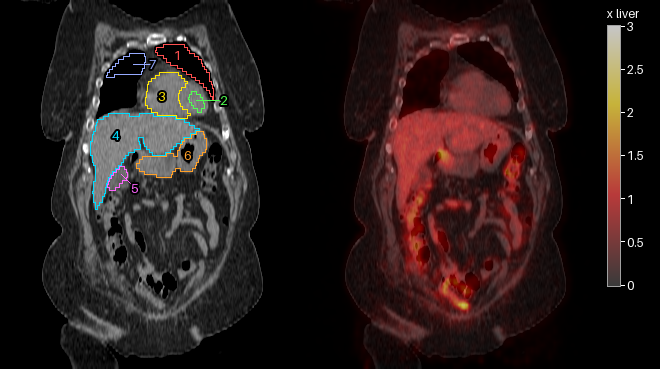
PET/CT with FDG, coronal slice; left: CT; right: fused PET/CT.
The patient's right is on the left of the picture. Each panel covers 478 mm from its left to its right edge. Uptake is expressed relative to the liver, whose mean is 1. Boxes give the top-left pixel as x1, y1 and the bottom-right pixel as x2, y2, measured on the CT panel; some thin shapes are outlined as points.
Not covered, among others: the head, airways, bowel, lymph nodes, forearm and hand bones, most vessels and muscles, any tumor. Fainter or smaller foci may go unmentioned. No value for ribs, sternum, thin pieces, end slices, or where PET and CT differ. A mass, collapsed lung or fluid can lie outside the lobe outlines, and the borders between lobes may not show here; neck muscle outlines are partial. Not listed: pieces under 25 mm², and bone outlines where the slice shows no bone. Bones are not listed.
The plane lies in the front part of the trunk.
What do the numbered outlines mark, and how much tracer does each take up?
1: left upper lobe, mean uptake 0.2 times the liver's
2: left ventricle, mean uptake 0.6 times the liver's
3: right ventricle, mean uptake 0.6 times the liver's
4: liver, mean uptake on this slice 0.9 times the whole liver's mean
5: gallbladder, mean uptake 0.7 times the liver's
6: stomach, mean uptake 0.8 times the liver's
7: right upper lobe, mean uptake 0.2 times the liver's
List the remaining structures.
Right middle lobe: x1=98 y1=75 x2=138 y2=115; mean uptake 0.2 times the liver's
Myocardium: x1=179 y1=84 x2=208 y2=115
There is also increased uptake at x1=156 y1=303 x2=163 y2=305 (peak uptake 2.3 times the liver's mean).